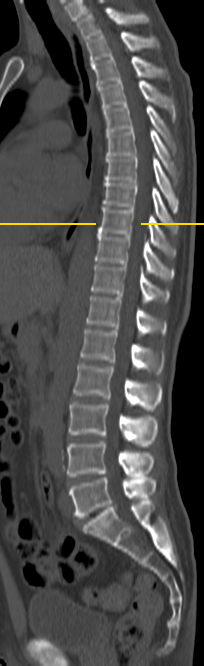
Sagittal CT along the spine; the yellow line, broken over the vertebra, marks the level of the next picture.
The slice is at T9.
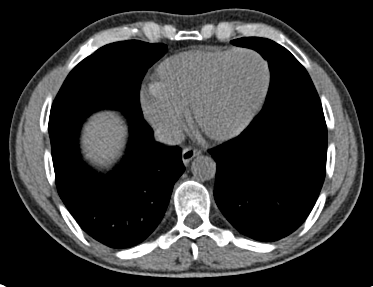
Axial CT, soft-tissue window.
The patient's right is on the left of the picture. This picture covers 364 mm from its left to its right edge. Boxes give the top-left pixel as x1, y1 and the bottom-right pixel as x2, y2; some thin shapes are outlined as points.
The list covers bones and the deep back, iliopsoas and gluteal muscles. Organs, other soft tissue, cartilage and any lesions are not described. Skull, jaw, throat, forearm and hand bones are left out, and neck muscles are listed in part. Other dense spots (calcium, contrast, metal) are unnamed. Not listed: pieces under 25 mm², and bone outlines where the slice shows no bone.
[{"structure": "part of T8", "location": "x1=192 y1=243 x2=197 y2=256"}, {"structure": "T9 vertebra", "location": "x1=161 y1=181 x2=228 y2=248"}, {"structure": "left 5th rib", "location": "x1=280 y1=35 x2=309 y2=66"}, {"structure": "left 6th rib", "location": "x1=323 y1=97 x2=332 y2=128"}, {"structure": "left 7th rib", "location": "x1=326 y1=146 x2=334 y2=177"}, {"structure": "left 8th rib", "location": "x1=300 y1=195 x2=323 y2=236"}, {"structure": "left 9th rib", "location": "outline 225,230 236,237 253,243 266,244 272,248 266,251 256,251 239,247 230,241"}, {"structure": "right 5th rib", "location": "x1=69 y1=43 x2=97 y2=68"}, {"structure": "right 6th rib", "location": "x1=41 y1=98 x2=49 y2=133"}, {"structure": "right 7th rib", "location": "x1=46 y1=152 x2=54 y2=185"}, {"structure": "right 8th rib", "location": "x1=61 y1=208 x2=89 y2=245"}, {"structure": "right 9th rib", "location": "outline 161,235 158,244 152,250 140,256 121,257 118,254 137,248 141,244 151,243"}, {"structure": "sternum", "location": "x1=173 y1=31 x2=201 y2=39"}, {"structure": "left deep back muscles", "location": "x1=199 y1=238 x2=248 y2=263"}, {"structure": "right deep back muscles", "location": "x1=147 y1=240 x2=189 y2=263"}]